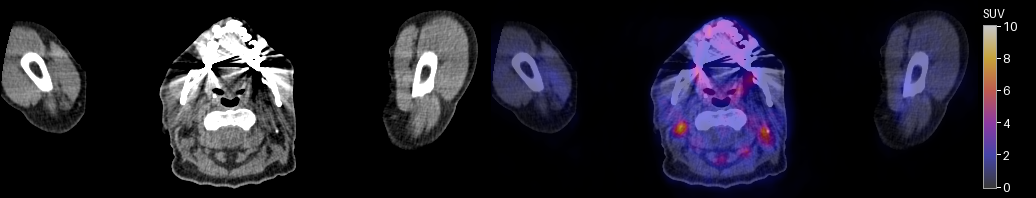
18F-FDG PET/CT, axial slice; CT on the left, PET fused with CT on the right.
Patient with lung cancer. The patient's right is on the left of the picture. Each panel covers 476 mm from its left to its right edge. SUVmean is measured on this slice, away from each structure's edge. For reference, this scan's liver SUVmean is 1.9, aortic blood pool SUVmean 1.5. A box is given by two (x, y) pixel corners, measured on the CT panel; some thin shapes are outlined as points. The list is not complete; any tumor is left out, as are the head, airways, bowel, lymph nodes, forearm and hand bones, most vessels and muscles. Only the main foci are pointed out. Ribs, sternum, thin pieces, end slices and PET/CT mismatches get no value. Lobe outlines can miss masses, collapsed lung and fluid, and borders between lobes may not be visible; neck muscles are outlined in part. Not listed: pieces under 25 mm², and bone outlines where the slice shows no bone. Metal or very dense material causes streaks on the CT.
Level of the upper cervical spine.
Left humerus, (412, 52)-(436, 97), mean SUV 1.4. Right humerus, (21, 53)-(52, 92), mean SUV 1.1. The cervical vertebra is at (206, 108)-(254, 129), mean SUV 2.0.
A focus of increased uptake lies at the level of the upper neck, far right of the midline, at (180, 110)-(200, 138); SUV up to 8.1 here. Increased uptake at the level of the upper neck, near the midline, in front of the spine covers (200, 20)-(284, 148) (SUV up to 6.9 here). A focus of increased uptake lies at the level of the upper neck, left of the midline, behind the spine, at (245, 143)-(261, 158); SUV up to 4.8 here. A focus of increased uptake lies at the level of the upper neck, near the midline, behind the spine, at (222, 153)-(237, 165); SUV up to 4.2 here. There is a focus of increased uptake at the level of the upper neck, right of the midline, behind the spine (SUV up to 2.8 here), at (200, 137)-(210, 149).